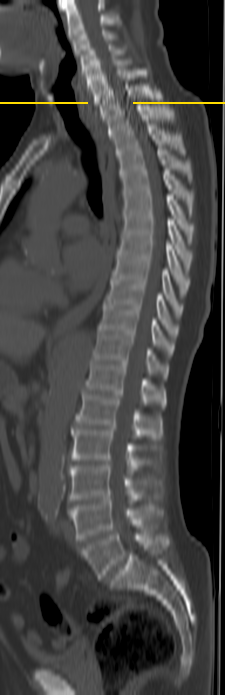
Sagittal CT along the spine; the yellow line, broken over the vertebra, marks the level of the next picture.
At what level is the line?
The line crosses the C7 vertebral body.
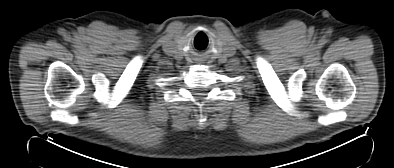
Axial CT, soft-tissue window.
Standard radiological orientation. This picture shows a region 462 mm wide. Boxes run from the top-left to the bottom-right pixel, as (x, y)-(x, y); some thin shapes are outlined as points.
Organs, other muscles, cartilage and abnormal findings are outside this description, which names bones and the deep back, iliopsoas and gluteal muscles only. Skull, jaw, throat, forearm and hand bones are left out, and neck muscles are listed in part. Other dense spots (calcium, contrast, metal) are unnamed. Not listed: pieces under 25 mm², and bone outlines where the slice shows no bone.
[{"structure": "C7 vertebra", "location": "(184, 67)-(216, 86) and (188, 98)-(201, 106) and (208, 95)-(215, 98)"}, {"structure": "part of T1", "location": "(164, 89)-(191, 101) and (208, 88)-(234, 100)"}, {"structure": "left clavicle", "location": "outline (259, 59) (269, 65) (284, 88) (299, 102) (296, 110) (300, 115) (284, 110) (274, 100) (263, 80)"}, {"structure": "right clavicle", "location": "outline (136, 58) (140, 64) (125, 95) (115, 106) (102, 107) (100, 104) (107, 99) (127, 66)"}, {"structure": "left humerus", "location": "(315, 63)-(355, 109)"}, {"structure": "right humerus", "location": "(45, 61)-(84, 107)"}, {"structure": "left scapula", "location": "(288, 70)-(305, 101) and (319, 108)-(345, 123)"}, {"structure": "right scapula", "location": "(92, 74)-(109, 103) and (52, 107)-(76, 123)"}, {"structure": "left deep back muscles", "location": "(207, 101)-(229, 125)"}, {"structure": "right deep back muscles", "location": "(170, 102)-(191, 123)"}]